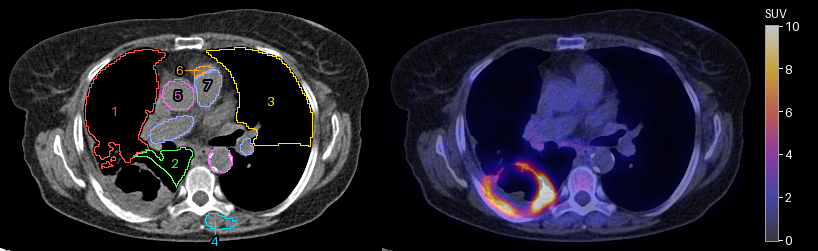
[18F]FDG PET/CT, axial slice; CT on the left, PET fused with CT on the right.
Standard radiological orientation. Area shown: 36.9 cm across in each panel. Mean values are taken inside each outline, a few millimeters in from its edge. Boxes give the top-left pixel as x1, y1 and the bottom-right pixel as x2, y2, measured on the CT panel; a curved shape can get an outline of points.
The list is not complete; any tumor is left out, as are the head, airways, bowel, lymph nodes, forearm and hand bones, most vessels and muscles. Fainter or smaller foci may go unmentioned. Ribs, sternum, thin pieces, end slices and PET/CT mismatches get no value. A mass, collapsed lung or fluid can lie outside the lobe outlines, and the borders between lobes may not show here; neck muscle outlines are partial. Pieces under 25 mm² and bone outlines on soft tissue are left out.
The slice passes through the chest.
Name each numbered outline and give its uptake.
1: right upper lobe, SUVmean 0.5
2: right lower lobe
3: left upper lobe, SUVmean 0.5
4: left deep back muscles, SUVmean 1.5
5: aorta, SUVmean 1.6
6: right ventricular outflow tract at its junction with the pulmonary artery
7: pulmonary artery, SUVmean 1.6
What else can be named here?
Left lower lobe: x1=220 y1=144 x2=310 y2=209; SUVmean 0.5
Right deep back muscles: x1=163 y1=212 x2=198 y2=229; SUVmean 1.7
Left scapula: x1=323 y1=116 x2=338 y2=157
Right scapula: x1=54 y1=136 x2=83 y2=184
Sternum: x1=175 y1=37 x2=202 y2=48
Vertebra: x1=171 y1=167 x2=229 y2=215; SUVmean 2.9
Right ribs: x1=88 y1=59 x2=108 y2=80 and x1=74 y1=116 x2=82 y2=154 and outline 93,181 101,187 105,199 114,206 133,215 150,219 141,222 123,219 100,199
Left ribs: x1=259 y1=47 x2=281 y2=57 and x1=302 y1=83 x2=316 y2=112 and outline 314,150 312,171 295,199 276,214 263,215 275,212 288,199 307,168 308,159 and x1=216 y1=187 x2=220 y2=196
Increased uptake in the chest, right of the midline, next to the right lower lobe and a right rib covers x1=97 y1=158 x2=177 y2=218 (peak above SUV 10, the top of the scale).